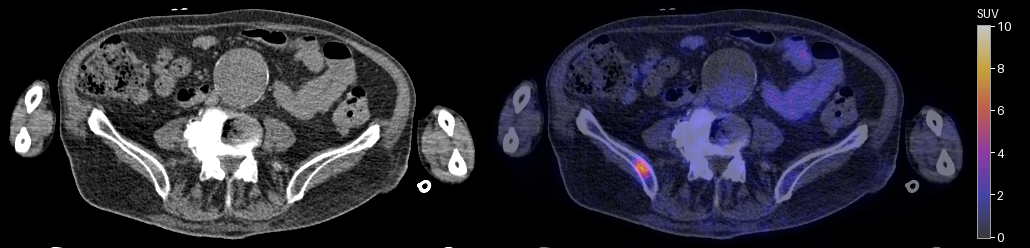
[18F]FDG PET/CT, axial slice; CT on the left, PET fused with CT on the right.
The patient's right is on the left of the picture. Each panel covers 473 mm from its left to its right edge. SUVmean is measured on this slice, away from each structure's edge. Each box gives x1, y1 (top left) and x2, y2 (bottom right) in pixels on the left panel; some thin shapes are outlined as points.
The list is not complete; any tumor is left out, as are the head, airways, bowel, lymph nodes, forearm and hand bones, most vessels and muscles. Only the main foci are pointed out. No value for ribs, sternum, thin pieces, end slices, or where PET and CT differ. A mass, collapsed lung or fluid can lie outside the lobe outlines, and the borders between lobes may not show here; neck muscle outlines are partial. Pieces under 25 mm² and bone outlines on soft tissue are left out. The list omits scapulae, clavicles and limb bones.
Level of the iliac crests.
Aorta x1=215 y1=49 x2=268 y2=107: SUVmean 0.9. Inferior vena cava: x1=206 y1=96 x2=215 y2=104. Left deep back muscles, x1=236 y1=185 x2=281 y2=219, SUVmean 0.7. The right deep back muscles are at x1=170 y1=174 x2=221 y2=219, SUVmean 0.6. Left gluteus medius, x1=310 y1=153 x2=362 y2=185, SUVmean 0.7. Right gluteus medius: outline 109,143 114,143 140,162 146,169 148,178 139,175 134,168 121,161 112,152. The left psoas is at x1=266 y1=119 x2=292 y2=150, SUVmean 1.0. Right psoas x1=155 y1=119 x2=185 y2=148: SUVmean 0.9. Left hip bone, outline 372,125 378,125 378,138 371,145 322,165 306,183 301,198 287,202 287,186 302,165 321,154 349,145, SUVmean 1.2. Right hip bone outline 93,108 100,109 125,142 160,163 168,177 166,198 159,195 152,176 138,159 112,139 93,132 89,124: SUVmean 1.0 outside the focus. The vertebrae (parts of two levels) are at x1=184 y1=109 x2=226 y2=152 and outline 256,139 257,144 251,149 257,166 255,181 252,181 249,166 241,165 247,158 243,153 216,153 218,164 210,162 206,178 199,178 202,160 196,153 209,153 219,146 243,145 and x1=273 y1=162 x2=280 y2=168 and x1=207 y1=165 x2=223 y2=179 and x1=236 y1=166 x2=251 y2=181 and x1=226 y1=196 x2=229 y2=204.
There is a focus of increased uptake in the right hip bone (peak SUV 7.2 in this picture), at x1=147 y1=161 x2=160 y2=176.